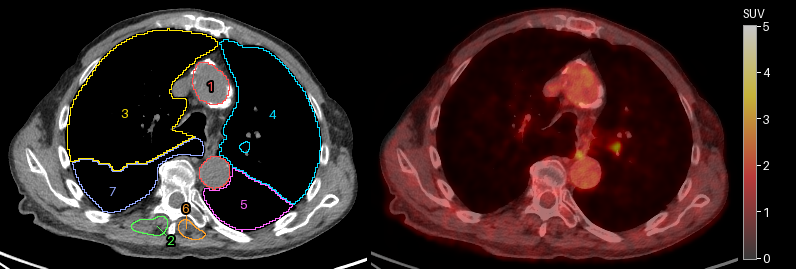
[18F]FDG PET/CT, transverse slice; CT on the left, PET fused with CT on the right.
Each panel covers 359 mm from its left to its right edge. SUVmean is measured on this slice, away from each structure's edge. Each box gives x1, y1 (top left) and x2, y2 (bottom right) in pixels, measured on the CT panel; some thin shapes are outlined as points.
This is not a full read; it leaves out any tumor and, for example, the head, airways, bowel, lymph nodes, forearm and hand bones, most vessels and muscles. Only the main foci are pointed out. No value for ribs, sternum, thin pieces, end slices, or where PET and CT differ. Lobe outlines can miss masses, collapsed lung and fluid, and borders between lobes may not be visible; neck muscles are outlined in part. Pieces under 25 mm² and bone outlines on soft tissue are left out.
Chest.
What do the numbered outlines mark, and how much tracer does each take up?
1: aorta, SUVmean 2.0
2: right deep back muscles, SUVmean 1.0
3: right upper lobe, SUVmean 0.4
4: left upper lobe, SUVmean 0.5
5: left lower lobe, SUVmean 0.4
6: left deep back muscles, SUVmean 0.9
7: right lower lobe, SUVmean 0.3
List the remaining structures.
Left scapula: outline 328,194 332,194 338,199 335,204 317,208 306,223 293,230 276,233 279,228 290,228 302,223
Right scapula: outline 28,150 35,156 45,170 52,188 62,196 75,200 78,203 77,206 69,204 57,196 49,186 46,178 42,174 35,172 30,168 26,155 26,151
Sternum: x1=189 y1=17 x2=226 y2=35
Vertebrae (parts of two levels): x1=165 y1=160 x2=194 y2=184 and outline 163,171 169,178 190,185 189,200 201,213 205,221 203,226 198,226 184,214 173,219 158,212 148,217 148,212 163,196 and x1=169 y1=222 x2=175 y2=235; SUVmean 1.4
Right ribs: x1=79 y1=61 x2=97 y2=85 and x1=59 y1=107 x2=68 y2=130 and x1=59 y1=147 x2=69 y2=168 and x1=68 y1=181 x2=82 y2=200 and x1=87 y1=212 x2=110 y2=221
Left ribs: x1=309 y1=97 x2=321 y2=120 and x1=320 y1=147 x2=327 y2=165 and x1=307 y1=181 x2=318 y2=200 and x1=193 y1=191 x2=210 y2=214 and x1=273 y1=214 x2=293 y2=231 and outline 215,220 251,239 249,241 238,241 221,233 213,227